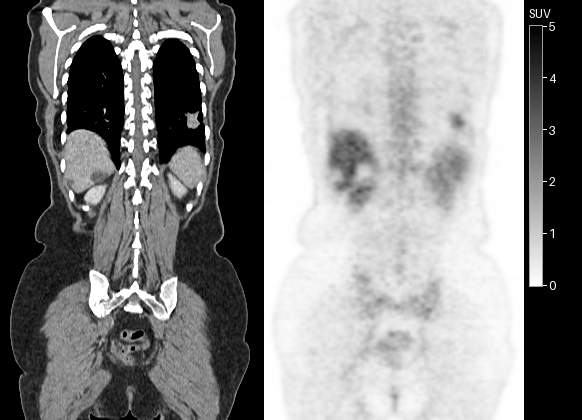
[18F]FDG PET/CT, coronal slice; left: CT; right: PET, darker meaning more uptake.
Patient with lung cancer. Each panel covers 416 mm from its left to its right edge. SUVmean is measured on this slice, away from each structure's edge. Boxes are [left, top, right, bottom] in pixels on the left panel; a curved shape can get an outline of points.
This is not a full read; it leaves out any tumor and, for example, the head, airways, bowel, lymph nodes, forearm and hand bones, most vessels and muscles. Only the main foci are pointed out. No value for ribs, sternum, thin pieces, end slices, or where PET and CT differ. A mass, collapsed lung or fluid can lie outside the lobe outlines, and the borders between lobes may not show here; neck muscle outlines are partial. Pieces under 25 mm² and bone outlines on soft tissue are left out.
The plane lies in the back part of the trunk.
Outlined structures:
- Left kidney: [167, 174, 186, 196]
- Right kidney: [84, 184, 105, 203]
- Liver: [64, 129, 114, 192]; SUVmean about 2.7
- Left lower lobe: [153, 43, 204, 162]; SUVmean about 0.7
- Right lower lobe: [66, 51, 122, 166]; SUVmean about 0.8
- Left upper lobe: [162, 39, 183, 46]
- Right upper lobe: [70, 36, 112, 72]; SUVmean about 0.8
- Spleen: [168, 146, 204, 186]; SUVmean about 2.2
- Left deep back muscles: [139, 184, 175, 291] and [139, 6, 156, 44]; SUVmean about 0.7
- Right deep back muscles: [93, 191, 134, 288] and [113, 7, 133, 42]; SUVmean about 0.8
- Left gluteus maximus: [150, 285, 214, 419]; SUVmean about 0.6
- Right gluteus maximus: [40, 279, 105, 419]; SUVmean about 0.6
- Left ilium: [160, 277, 176, 316]; SUVmean about 1.4
- Right ilium: [88, 270, 108, 316]; SUVmean about 1.3
- Sacrum: outline 134,281 136,281 139,291 150,294 156,302 164,307 166,316 162,320 154,316 153,309 134,290 102,316 100,304 111,300 112,292 115,294 123,289 130,289 and [123, 302, 141, 312]; SUVmean about 1.6
- Left scapula: outline 217,15 219,15 219,21 208,36 208,50 212,60 211,72 211,60 208,53 207,36 202,29 197,25 192,25 190,22 196,22 203,28 210,30 215,25
- Right scapula: outline 45,7 50,9 51,20 58,30 67,30 74,26 73,29 64,33 59,39 56,54 56,96 54,96 54,64 58,37 43,14; SUVmean about 0.7
- Vertebrae (parts of 18 levels): [131, 0, 134, 3] and [134, 11, 136, 16] and [134, 21, 136, 25] and [133, 30, 138, 38] and [150, 34, 155, 42] and [116, 36, 122, 42] and [128, 41, 144, 51] and [121, 51, 133, 61] and [139, 51, 152, 63] and [141, 60, 145, 70] and [127, 62, 130, 70] and [127, 79, 131, 91] and [141, 79, 144, 89] and [127, 94, 132, 106] and [141, 94, 145, 104] and [141, 107, 147, 119] and [128, 109, 133, 121] and [129, 124, 134, 134] and [142, 124, 147, 134] and [128, 141, 133, 151] and [143, 141, 147, 151] and [140, 157, 150, 185] and [125, 159, 134, 185] and [125, 178, 129, 186] and [148, 180, 150, 188] and [133, 189, 140, 203] and [134, 212, 138, 228] and [133, 232, 139, 246] and [134, 249, 138, 263] and [132, 264, 136, 276]; SUVmean about 1.4
- Right ribs: outline 96,24 103,24 103,29 96,29 95,31 90,31 87,35 84,35 81,38 79,38 87,28 89,28 90,26 95,26 and [104, 34, 115, 38] and [71, 43, 80, 51] and [115, 47, 120, 53] and [65, 58, 70, 68] and [121, 60, 125, 68] and [62, 73, 67, 85] and [124, 73, 127, 83] and [124, 88, 127, 98] and [62, 92, 66, 104] and [125, 105, 128, 115] and [62, 112, 65, 123] and [125, 120, 128, 128] and [62, 133, 64, 143] and [121, 139, 127, 145] and [60, 159, 64, 171] and [120, 163, 124, 173] and [69, 189, 73, 200] and [82, 206, 87, 209]
- Left ribs: [157, 30, 191, 42] and [151, 45, 158, 53] and [190, 49, 197, 57] and [146, 60, 151, 68] and [196, 64, 201, 74] and [145, 73, 150, 83] and [200, 82, 204, 95] and [145, 90, 149, 98] and [201, 103, 205, 115] and [147, 103, 151, 113] and [148, 120, 153, 128] and [205, 126, 208, 140] and [150, 139, 155, 147] and [205, 152, 208, 164] and [151, 165, 157, 173] and [198, 182, 200, 194] and [186, 204, 191, 209]